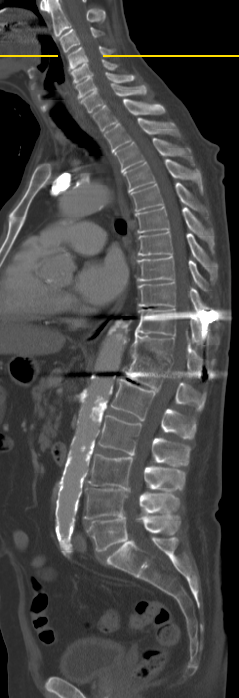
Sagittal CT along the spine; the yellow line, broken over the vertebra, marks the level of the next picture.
The line runs through the body of C4.
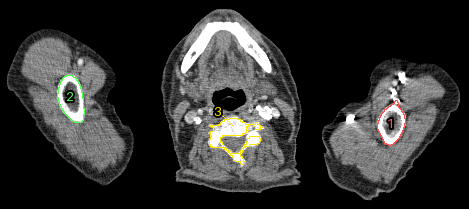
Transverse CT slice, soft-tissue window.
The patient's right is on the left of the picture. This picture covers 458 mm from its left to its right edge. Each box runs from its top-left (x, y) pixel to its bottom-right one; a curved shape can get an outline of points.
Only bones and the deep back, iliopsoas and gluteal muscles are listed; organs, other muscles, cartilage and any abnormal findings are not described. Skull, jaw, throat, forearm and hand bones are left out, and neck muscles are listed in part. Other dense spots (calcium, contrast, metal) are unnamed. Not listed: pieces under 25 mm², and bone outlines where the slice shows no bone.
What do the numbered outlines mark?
1: left humerus
2: right humerus
3: C4 vertebra
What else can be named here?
Part of C5: (249, 131) to (257, 135)